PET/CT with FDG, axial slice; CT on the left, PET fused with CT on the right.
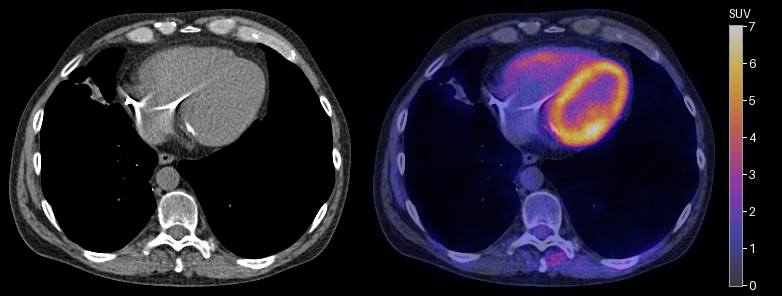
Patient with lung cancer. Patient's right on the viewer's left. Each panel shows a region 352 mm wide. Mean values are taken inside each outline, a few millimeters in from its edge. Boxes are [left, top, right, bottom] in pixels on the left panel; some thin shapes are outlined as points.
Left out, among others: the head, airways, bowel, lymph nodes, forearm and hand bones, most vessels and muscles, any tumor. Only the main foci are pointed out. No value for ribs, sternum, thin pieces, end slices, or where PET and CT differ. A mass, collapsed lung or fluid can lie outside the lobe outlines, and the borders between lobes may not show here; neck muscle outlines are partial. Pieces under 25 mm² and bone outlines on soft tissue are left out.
Chest.
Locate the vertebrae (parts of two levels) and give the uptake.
At [144, 191, 210, 256] and [176, 257, 181, 270]; SUVmean 1.3.
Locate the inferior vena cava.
At [141, 134, 164, 144].
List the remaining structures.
Left upper lobe: [261, 45, 314, 109]; SUVmean 0.4
Sternum: [182, 27, 197, 31]
Left ribs: [285, 51, 295, 61] and [321, 97, 330, 116] and [333, 150, 340, 169] and [308, 205, 326, 232] and [236, 257, 274, 267]
Left lower lobe: [179, 93, 334, 258]; SUVmean 0.3
Right ventricle: [141, 45, 241, 107]; SUVmean 2.4
Right deep back muscles: [118, 250, 172, 270]; SUVmean 0.9
Right lower lobe: [42, 108, 157, 252]; SUVmean 0.3
Left ventricle: [188, 67, 261, 138]; SUVmean 3.5
Myocardium: outline 241,59 260,63 266,71 269,92 263,109 240,138 226,146 202,146 196,139 220,136 232,130 253,109 261,95 261,73 255,67 242,66 224,76 195,105 187,120 187,129 181,121 179,108 182,100 213,71; SUVmean 4.9
Right atrium: [122, 83, 175, 141]; SUVmean 1.5
Left deep back muscles: [184, 251, 235, 276]; SUVmean 1.7
Right middle lobe: outline 65,81 77,88 85,86 89,90 89,99 101,105 104,112 90,110 76,116 69,107 62,110 60,121 66,130 53,164 47,164 42,158 41,147 45,107 54,90 and [71, 48, 121, 100] and [106, 104, 121, 112]; SUVmean 0.3
Aorta: [156, 167, 180, 190]; SUVmean 1.1
Right ribs: [61, 56, 80, 76] and [34, 111, 43, 132] and [34, 153, 40, 175] and [42, 200, 60, 230] and [85, 251, 115, 261]